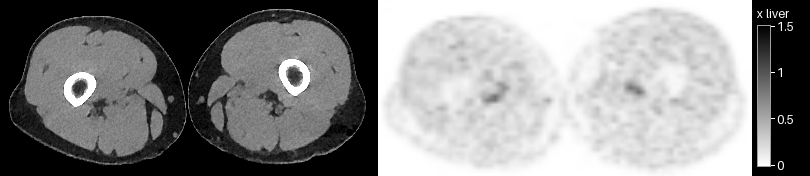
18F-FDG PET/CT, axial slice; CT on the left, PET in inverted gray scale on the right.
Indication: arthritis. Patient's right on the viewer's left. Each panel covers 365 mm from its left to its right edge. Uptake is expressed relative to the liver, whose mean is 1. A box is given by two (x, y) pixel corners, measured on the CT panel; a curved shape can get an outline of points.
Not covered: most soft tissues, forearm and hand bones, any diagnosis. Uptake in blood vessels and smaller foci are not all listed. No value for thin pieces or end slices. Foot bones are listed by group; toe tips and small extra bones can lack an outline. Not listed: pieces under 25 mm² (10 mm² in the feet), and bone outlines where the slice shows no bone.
Thigh level.
| Structure | Location | Uptake |
|---|---|---|
| left femur | (279, 58)-(310, 95) | mean uptake 0.1 times the liver's |
| right femur | (64, 70)-(95, 106) | mean uptake 0.1 times the liver's |